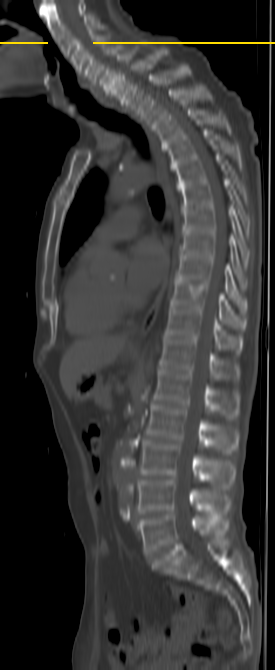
Sagittal CT along the spine; the yellow line, broken over the vertebra, marks the level of the next picture.
The slice is at C3.
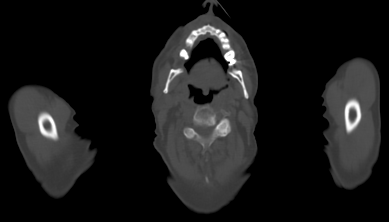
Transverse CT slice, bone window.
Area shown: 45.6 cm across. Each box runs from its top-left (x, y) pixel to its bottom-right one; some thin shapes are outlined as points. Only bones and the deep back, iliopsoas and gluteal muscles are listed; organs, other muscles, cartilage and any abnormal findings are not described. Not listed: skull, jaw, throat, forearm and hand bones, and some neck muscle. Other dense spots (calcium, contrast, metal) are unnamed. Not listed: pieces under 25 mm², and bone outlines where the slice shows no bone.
Part of C2 at (197, 106) to (210, 110). C3 at (193, 109) to (215, 125) and (221, 110) to (228, 116) and (223, 119) to (228, 124). Part of C4: outline (221, 121) (228, 126) (229, 131) (224, 136) (216, 137) (203, 152) (203, 146) (194, 137) (188, 138) (184, 134) (185, 128) (191, 128) (200, 137) (208, 138). The left humerus is at (344, 98) to (360, 132). Right humerus at (38, 111) to (57, 139).